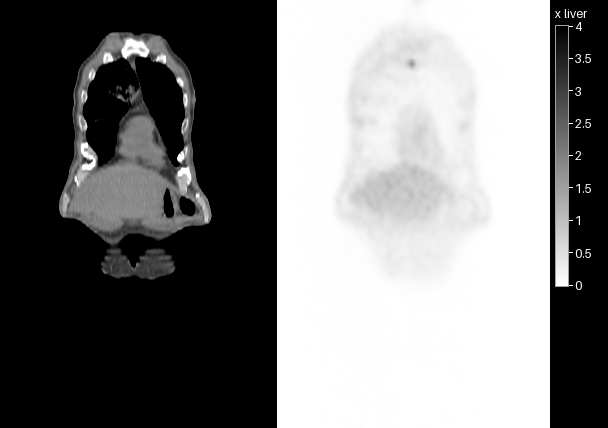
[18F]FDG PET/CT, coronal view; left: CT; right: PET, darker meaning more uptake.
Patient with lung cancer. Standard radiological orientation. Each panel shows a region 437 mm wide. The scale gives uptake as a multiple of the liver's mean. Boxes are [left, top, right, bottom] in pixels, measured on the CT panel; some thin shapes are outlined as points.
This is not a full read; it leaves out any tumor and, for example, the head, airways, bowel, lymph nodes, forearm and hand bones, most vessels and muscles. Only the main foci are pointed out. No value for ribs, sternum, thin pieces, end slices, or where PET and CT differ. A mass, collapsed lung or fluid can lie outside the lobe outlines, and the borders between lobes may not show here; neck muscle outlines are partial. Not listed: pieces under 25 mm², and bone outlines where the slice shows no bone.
The plane lies in the front part of the trunk.
| Structure | Location | Uptake |
|---|---|---|
| liver | [71, 162, 167, 224] | here 0.9 times the whole liver's mean |
| left upper lobe | [136, 56, 183, 165] | mean uptake 0.1 times the liver's |
| stomach | [161, 184, 177, 218] | - |
| myocardium | [158, 147, 164, 161] | - |
| right ventricle | [120, 116, 159, 165] | mean uptake 0.6 times the liver's |
| sternum | [121, 37, 148, 55] | - |
| right ribs | [89, 72, 94, 77] and [82, 91, 86, 99] and [80, 119, 86, 127] and [81, 144, 84, 152] | - |
| left ribs | [162, 56, 164, 61] and [176, 78, 182, 86] and [183, 94, 186, 105] and [182, 119, 187, 130] and [180, 147, 186, 158] and [188, 169, 190, 177] | - |